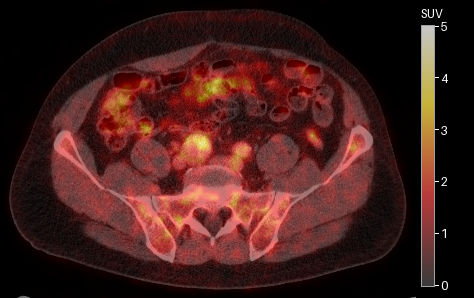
[18F]FDG PET/CT, axial slice; fused image.
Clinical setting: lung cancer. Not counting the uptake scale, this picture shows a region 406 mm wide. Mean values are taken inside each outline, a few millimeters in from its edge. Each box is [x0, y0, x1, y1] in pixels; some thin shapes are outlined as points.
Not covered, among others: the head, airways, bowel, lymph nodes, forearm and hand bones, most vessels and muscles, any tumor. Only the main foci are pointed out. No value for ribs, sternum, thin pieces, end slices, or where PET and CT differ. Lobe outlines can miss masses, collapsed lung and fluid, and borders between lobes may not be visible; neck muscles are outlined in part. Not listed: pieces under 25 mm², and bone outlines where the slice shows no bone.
Pelvic level.
Outlined structures:
- Left iliac artery: [234, 143, 250, 156] and [194, 69, 214, 91]
- Right iliac artery: [195, 135, 207, 149]
- Left iliac vein: [215, 157, 244, 171]
- Right common iliac vein: [173, 155, 185, 169]
- Left deep back muscles: [217, 232, 245, 262]; SUVmean 1.1
- Right deep back muscles: [179, 234, 207, 262]; SUVmean 1.1
- Left gluteus maximus: [274, 221, 349, 259]; SUVmean 0.8
- Right gluteus maximus: outline 83,223 98,224 115,232 144,247 147,256 132,256 99,242 83,233 80,229; SUVmean 0.6
- Left gluteus medius: [283, 153, 372, 233]; SUVmean 0.9
- Right gluteus medius: outline 52,155 64,158 94,189 127,210 138,221 141,234 128,236 115,226 63,202 52,186 49,169; SUVmean 0.9
- Left iliopsoas: [257, 132, 347, 189]; SUVmean 0.9
- Right iliopsoas: [102, 140, 168, 192] and [79, 144, 95, 169]; SUVmean 0.9
- Left ilium: outline 356,124 370,133 372,143 369,148 329,182 317,186 293,203 279,224 272,248 256,259 249,259 249,237 273,206 276,193 301,192 329,177 343,159 351,129; SUVmean 1.7
- Right ilium: outline 62,130 70,132 85,165 106,186 131,197 145,195 150,198 153,211 175,241 172,262 148,248 142,224 127,203 100,188 81,168 54,148 54,141; SUVmean 1.8
- Sacrum: [153, 183, 273, 245]; SUVmean 1.9